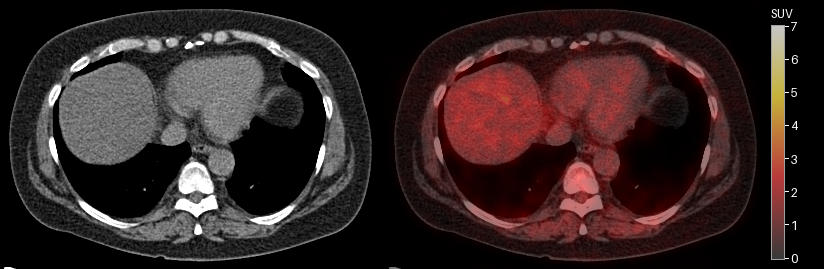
18F-FDG PET/CT, axial view; CT on the left, PET fused with CT on the right.
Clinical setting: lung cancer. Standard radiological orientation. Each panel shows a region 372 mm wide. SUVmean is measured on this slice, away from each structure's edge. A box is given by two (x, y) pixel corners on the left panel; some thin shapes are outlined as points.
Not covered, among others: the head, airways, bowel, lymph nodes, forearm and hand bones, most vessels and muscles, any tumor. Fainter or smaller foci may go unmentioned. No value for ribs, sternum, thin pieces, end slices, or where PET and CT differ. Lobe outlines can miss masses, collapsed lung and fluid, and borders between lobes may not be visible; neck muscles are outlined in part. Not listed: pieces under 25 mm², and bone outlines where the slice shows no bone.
Level of the lung bases and upper abdomen.
Liver (59, 62)-(157, 163): SUVmean 2.0. Left lower lobe, (227, 82)-(324, 213), SUVmean 0.3, well below the liver. Right lower lobe outline (56, 104) (56, 124) (64, 146) (84, 164) (110, 167) (121, 164) (148, 144) (173, 148) (186, 142) (189, 156) (181, 162) (157, 203) (147, 212) (137, 216) (114, 216) (102, 212) (77, 192) (59, 158) (54, 138): SUVmean 0.5, well below the liver. Right middle lobe at (74, 53)-(120, 75). The left upper lobe is at (284, 64)-(312, 84). Myocardium (202, 56)-(264, 139): SUVmean 1.3, below the liver. The right atrium is at (162, 100)-(186, 121). The left ventricle is at outline (244, 64) (252, 64) (257, 76) (233, 118) (225, 123) (221, 116) (230, 103) (236, 74). The right ventricle is at (167, 54)-(238, 110), SUVmean 1.4, below the liver. Aorta, (208, 148)-(235, 175), SUVmean 1.4, below the liver. The inferior vena cava is at (161, 122)-(186, 146), SUVmean 1.4, below the liver. Left deep back muscles, (202, 213)-(247, 235), SUVmean 1.2. The right deep back muscles are at (141, 213)-(192, 238), SUVmean 1.4. Vertebrae (parts of two levels), (179, 164)-(212, 193) and (174, 199)-(217, 215) and (194, 224)-(201, 233), SUVmean 2.0. Right ribs: (101, 44)-(115, 55) and (70, 57)-(87, 72) and (50, 85)-(60, 106) and (50, 137)-(58, 164) and outline (81, 202) (113, 221) (137, 224) (118, 227) (107, 223) (87, 212) (82, 207). Left ribs: (267, 42)-(287, 56) and (301, 62)-(318, 78) and (324, 97)-(330, 118) and (315, 145)-(324, 175) and (250, 207)-(292, 224).